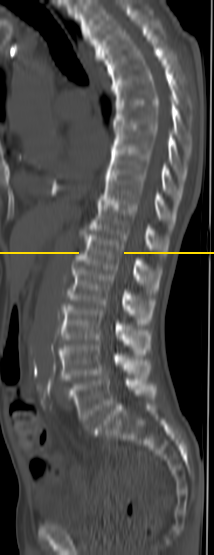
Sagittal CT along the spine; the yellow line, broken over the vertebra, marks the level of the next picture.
Level: L1.
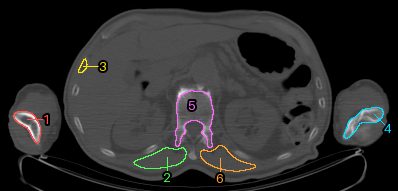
CT, axial slice, bone window.
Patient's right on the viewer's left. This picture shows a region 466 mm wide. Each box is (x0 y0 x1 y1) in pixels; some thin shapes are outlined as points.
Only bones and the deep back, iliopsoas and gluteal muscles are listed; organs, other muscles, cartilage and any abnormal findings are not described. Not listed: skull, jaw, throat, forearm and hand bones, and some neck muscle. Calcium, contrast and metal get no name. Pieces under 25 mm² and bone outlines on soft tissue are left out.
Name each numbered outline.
1: right humerus
2: right deep back muscles
3: right 8th rib
4: left humerus
5: L1 vertebra
6: left deep back muscles
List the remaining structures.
Part of T12: (189 150 195 159) and (200 138 206 143)
Left 8th rib: (316 78 321 89)
Left 9th rib: (319 98 324 108)
Left 10th rib: (309 127 317 140)
Left 11th rib: (277 153 290 159)
Left 12th rib: (234 151 248 158)
Right 9th rib: (72 85 78 95)
Right 10th rib: (74 117 82 132)
Right 11th rib: (101 149 114 156)
Right 12th rib: (145 145 156 153)